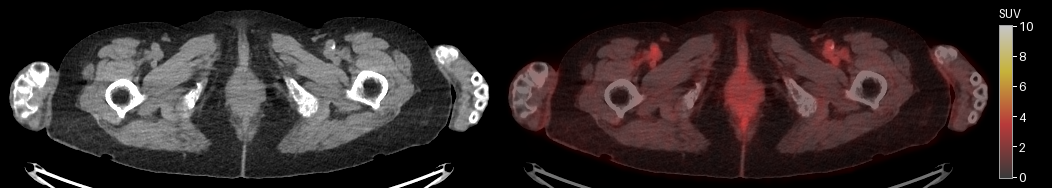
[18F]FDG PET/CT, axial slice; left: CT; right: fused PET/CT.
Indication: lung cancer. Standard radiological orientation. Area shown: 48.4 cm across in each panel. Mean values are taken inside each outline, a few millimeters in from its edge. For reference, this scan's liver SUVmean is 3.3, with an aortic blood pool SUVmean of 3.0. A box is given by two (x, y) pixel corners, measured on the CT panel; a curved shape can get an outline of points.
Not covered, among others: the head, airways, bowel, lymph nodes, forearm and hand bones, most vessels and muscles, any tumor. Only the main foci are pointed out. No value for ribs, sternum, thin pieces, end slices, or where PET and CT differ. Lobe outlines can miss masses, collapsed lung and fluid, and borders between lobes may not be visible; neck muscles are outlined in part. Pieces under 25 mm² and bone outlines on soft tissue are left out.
The slice passes through the pelvis.
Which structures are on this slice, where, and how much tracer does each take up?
Outlined structures:
- Left gluteus maximus: (282, 114)-(380, 154); SUVmean 0.8
- Right gluteus maximus: (114, 122)-(205, 150); SUVmean 0.9
- Left ischium: (285, 77)-(317, 116); SUVmean 0.7
- Right ischium: (184, 83)-(202, 108)
- Left femur: (346, 70)-(387, 108); SUVmean 0.6
- Right femur: (105, 79)-(145, 117); SUVmean 0.6